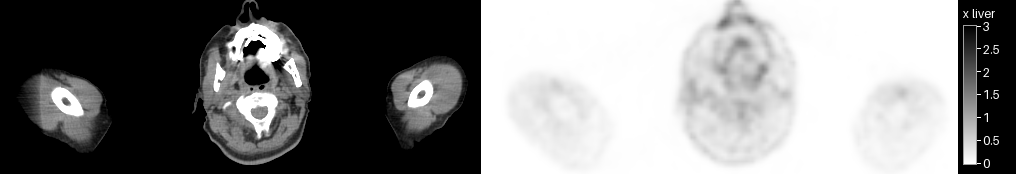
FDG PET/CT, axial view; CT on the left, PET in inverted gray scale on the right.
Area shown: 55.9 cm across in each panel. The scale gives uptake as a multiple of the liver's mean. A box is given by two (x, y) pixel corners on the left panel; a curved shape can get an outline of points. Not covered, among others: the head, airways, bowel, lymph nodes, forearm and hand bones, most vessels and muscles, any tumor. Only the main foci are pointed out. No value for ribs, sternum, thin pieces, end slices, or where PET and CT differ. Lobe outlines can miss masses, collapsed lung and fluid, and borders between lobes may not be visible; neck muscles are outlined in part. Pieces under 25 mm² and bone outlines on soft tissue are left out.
Level of the upper cervical spine.
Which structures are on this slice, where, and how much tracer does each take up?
[{"structure": "left humerus", "location": "(408, 81)-(432, 106)", "uptake": "mean uptake 0.5 times the liver's"}, {"structure": "right humerus", "location": "(52, 88)-(82, 115)", "uptake": "mean uptake 0.3 times the liver's"}, {"structure": "cervical vertebrae (parts of two levels)", "location": "(241, 93)-(276, 137) and (236, 98)-(241, 110) and (224, 103)-(229, 107)", "uptake": "mean uptake 0.7 times the liver's"}]
Focal uptake at the level of the upper neck, over 4 cm in front of the spine, at (239, 18)-(248, 26): peak uptake 1.7 times the liver's mean. There is a focus of increased uptake at the level of the upper neck, over 4 cm in front of the spine, near the midline (peak uptake 1.5 times the liver's mean), at (257, 41)-(263, 45).